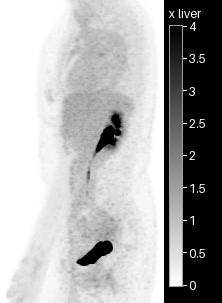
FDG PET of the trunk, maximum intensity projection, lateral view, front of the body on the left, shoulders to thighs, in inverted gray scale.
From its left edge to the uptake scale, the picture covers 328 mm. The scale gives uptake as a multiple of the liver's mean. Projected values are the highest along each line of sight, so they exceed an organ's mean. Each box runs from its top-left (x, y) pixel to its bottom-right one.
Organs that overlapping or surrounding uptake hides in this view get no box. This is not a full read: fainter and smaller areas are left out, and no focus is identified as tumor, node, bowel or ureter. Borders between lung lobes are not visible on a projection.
Organs that stand out:
- Liver: (59, 83) to (135, 165); around 1.2 on the scale as projected
- Bladder: (74, 241) to (104, 266); peak above the display maximum of 4 x liver
- Kidney region: (94, 100) to (130, 155); peak above the display maximum of 4 x liver
There is also increased uptake at (101, 239) to (112, 256) and (98, 241) to (102, 244) on this projection (highest among them: peak above the display maximum of 4 x liver).